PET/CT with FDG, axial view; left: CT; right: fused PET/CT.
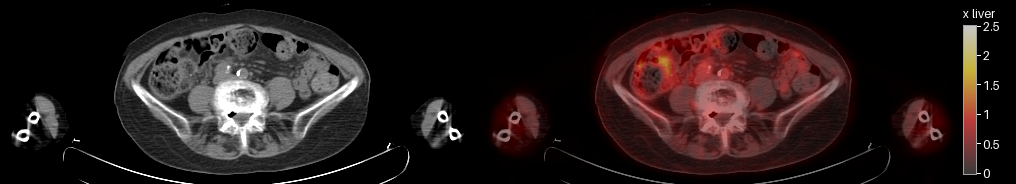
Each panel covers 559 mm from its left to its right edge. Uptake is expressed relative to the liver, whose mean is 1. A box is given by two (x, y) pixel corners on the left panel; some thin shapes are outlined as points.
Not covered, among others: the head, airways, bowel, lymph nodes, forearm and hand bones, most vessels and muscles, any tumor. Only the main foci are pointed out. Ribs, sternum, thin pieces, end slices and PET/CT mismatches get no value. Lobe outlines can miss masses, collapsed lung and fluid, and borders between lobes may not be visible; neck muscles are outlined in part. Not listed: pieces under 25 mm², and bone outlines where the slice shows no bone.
Level of the iliac crests.
On this slice:
Left common iliac artery: (237, 68)-(247, 78)
Right common iliac artery: (216, 62)-(230, 74)
Left common iliac vein: (226, 75)-(233, 78)
Right common iliac vein: (213, 74)-(224, 83)
Left deep back muscles: (250, 132)-(293, 156); mean uptake 0.3 times the liver's
Right deep back muscles: (186, 130)-(239, 158); mean uptake 0.3 times the liver's
Right gluteus medius: (150, 109)-(169, 125)
Left psoas: (268, 78)-(292, 107); mean uptake 0.3 times the liver's
Right psoas: (188, 85)-(211, 113); mean uptake 0.4 times the liver's
Left ilium: outline (352, 80) (356, 82) (354, 88) (346, 96) (322, 108) (304, 133) (295, 128) (297, 115); mean uptake 0.3 times the liver's
Right ilium: outline (133, 84) (186, 120) (188, 129) (182, 136) (178, 135) (162, 111) (148, 106) (142, 100); mean uptake 0.4 times the liver's
Vertebrae (parts of two levels): (218, 81)-(247, 111) and (256, 92)-(263, 106) and (243, 107)-(266, 130) and (218, 111)-(232, 131) and (224, 122)-(237, 134) and (247, 123)-(259, 132) and (242, 136)-(245, 145)